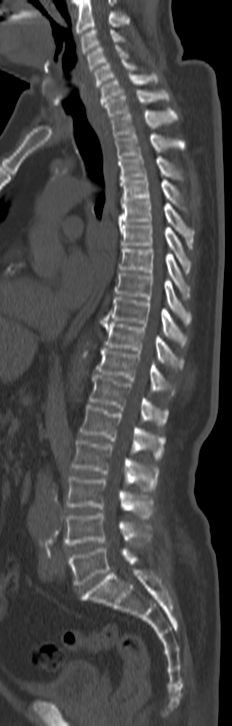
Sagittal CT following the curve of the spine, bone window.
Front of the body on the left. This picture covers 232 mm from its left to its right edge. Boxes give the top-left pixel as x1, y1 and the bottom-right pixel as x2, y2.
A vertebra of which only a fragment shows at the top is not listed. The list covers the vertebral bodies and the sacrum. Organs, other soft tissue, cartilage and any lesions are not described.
The vertebral bodies shown are:
C2: x1=77 y1=0 x2=94 y2=32 (cut by the top edge)
C3: x1=81 y1=33 x2=96 y2=50
C4: x1=87 y1=51 x2=102 y2=65
C5: x1=96 y1=66 x2=110 y2=80
C6: x1=101 y1=82 x2=120 y2=98
C7: x1=106 y1=99 x2=127 y2=115
T1: x1=113 y1=117 x2=133 y2=134
T2: x1=116 y1=138 x2=138 y2=155
T3: x1=122 y1=159 x2=144 y2=179
T4: x1=123 y1=180 x2=148 y2=200
T5: x1=123 y1=201 x2=150 y2=221
T6: x1=120 y1=225 x2=151 y2=245
T7: x1=122 y1=249 x2=152 y2=272
T8: x1=117 y1=275 x2=152 y2=297
T9: x1=113 y1=300 x2=149 y2=322
T10: x1=108 y1=324 x2=143 y2=349
T11: x1=99 y1=351 x2=138 y2=377
T12: x1=91 y1=377 x2=130 y2=406
L1: x1=82 y1=408 x2=119 y2=437
L2: x1=74 y1=441 x2=110 y2=470
L3: x1=66 y1=477 x2=104 y2=506
L4: x1=66 y1=516 x2=104 y2=544
L5: x1=70 y1=549 x2=107 y2=583
Sacrum and coccyx: x1=81 y1=570 x2=182 y2=716